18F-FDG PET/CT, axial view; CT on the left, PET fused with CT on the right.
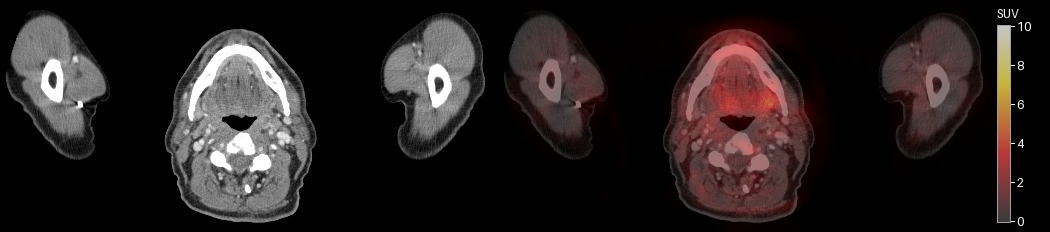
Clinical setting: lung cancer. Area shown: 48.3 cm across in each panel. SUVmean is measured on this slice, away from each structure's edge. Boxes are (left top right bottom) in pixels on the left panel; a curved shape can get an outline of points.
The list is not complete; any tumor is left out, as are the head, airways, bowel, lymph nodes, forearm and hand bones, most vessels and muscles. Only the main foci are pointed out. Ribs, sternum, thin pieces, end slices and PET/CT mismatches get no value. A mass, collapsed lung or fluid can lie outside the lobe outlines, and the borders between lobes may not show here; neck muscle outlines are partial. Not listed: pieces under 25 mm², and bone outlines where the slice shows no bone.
Level of the upper cervical spine.
On this slice:
- Left humerus: (428 63 450 107); SUVmean about 0.7
- Right humerus: (42 59 62 102); SUVmean about 0.7
- Cervical vertebrae (parts of two levels): (234 132 251 145) and (228 143 236 151) and (246 146 253 153) and (211 151 225 165) and (254 155 270 168) and (220 162 231 170) and (251 163 262 170) and (244 185 250 191)
Increased uptake at the level of the upper neck, near the midline, in front of the spine covers (217 84 281 112) (peak SUV 4.4 in this picture). There is a focus of increased uptake at the level of the upper neck, over 4 cm in front of the spine, near the midline (peak SUV 3.1 in this picture), at (221 40 255 56).